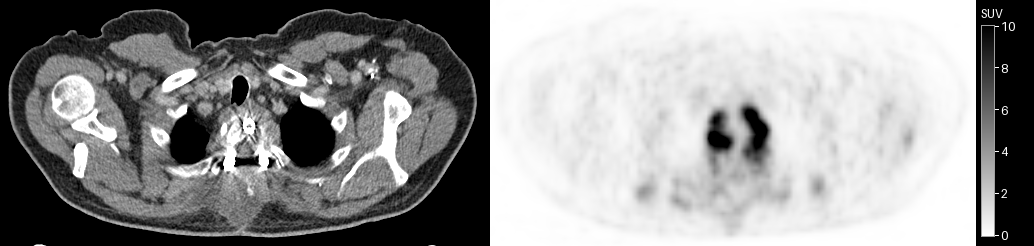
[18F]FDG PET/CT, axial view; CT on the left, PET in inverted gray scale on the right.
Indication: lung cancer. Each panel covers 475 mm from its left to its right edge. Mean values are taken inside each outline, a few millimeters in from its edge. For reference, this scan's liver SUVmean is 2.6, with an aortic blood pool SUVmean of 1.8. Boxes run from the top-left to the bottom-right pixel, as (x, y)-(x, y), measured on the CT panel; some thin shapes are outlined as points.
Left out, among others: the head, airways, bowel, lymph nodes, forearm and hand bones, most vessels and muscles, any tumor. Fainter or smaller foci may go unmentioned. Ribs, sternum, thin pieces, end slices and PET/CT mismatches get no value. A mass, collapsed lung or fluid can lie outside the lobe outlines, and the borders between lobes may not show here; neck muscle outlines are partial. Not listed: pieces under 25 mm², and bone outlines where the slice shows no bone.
The slice passes through the thoracic inlet.
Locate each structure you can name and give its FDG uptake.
| Structure | Location | Uptake |
|---|---|---|
| left upper lobe | (282, 104)-(332, 165) | SUVmean about 0.5, well below the liver |
| right upper lobe | (172, 116)-(208, 161) | SUVmean about 0.6, well below the liver |
| left thyroid lobe | (237, 63)-(259, 88) | SUVmean about 1.0, well below the liver |
| right thyroid lobe | (216, 64)-(236, 93) | - |
| left deep back muscles | (253, 170)-(284, 195) | SUVmean about 2.4 |
| right deep back muscles | (210, 170)-(243, 195) | SUVmean about 2.8 |
| left clavicle | (268, 64)-(307, 86) | SUVmean about 0.9 |
| right clavicle | (161, 69)-(196, 91) | SUVmean about 0.9 |
| right humerus | (51, 74)-(95, 122) | SUVmean about 0.5 |
| left scapula | outline (389, 91) (404, 97) (410, 107) (409, 115) (398, 124) (395, 132) (396, 159) (407, 177) (398, 184) (388, 162) (377, 155) (368, 159) (350, 177) (340, 195) (343, 179) (380, 140) (383, 101) | SUVmean about 1.5 |
| right scapula | (71, 108)-(116, 145) and (73, 143)-(88, 177) | SUVmean about 0.9 |
| vertebrae (parts of two levels) | (212, 103)-(278, 149) and (253, 146)-(280, 168) and (212, 164)-(218, 172) | no mean, as the focus overlaps it |
| right ribs | (169, 106)-(186, 118) and (152, 129)-(169, 146) and (169, 158)-(211, 175) | - |
| left ribs | (301, 95)-(321, 107) and (332, 112)-(345, 132) and (271, 146)-(288, 164) and (332, 147)-(349, 166) | - |
An area of increased uptake lies at the edge of the spine, covering (215, 110)-(244, 176); peak over SUV 10, where the scale ends. Increased uptake at the edge of the spine covers (249, 102)-(280, 174) (peak over SUV 10, where the scale ends). Focal uptake in the lower neck or upper chest, left of the midline, at (325, 182)-(330, 191): peak SUV 4.3 in this picture. Focal uptake in the lower neck or upper chest, right of the midline, at (149, 187)-(158, 195): peak SUV 4.0 in this picture.